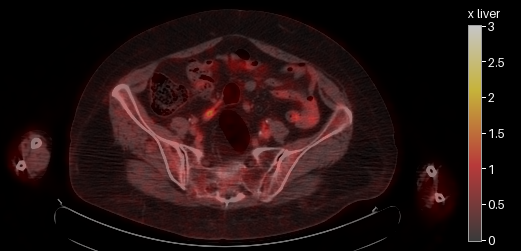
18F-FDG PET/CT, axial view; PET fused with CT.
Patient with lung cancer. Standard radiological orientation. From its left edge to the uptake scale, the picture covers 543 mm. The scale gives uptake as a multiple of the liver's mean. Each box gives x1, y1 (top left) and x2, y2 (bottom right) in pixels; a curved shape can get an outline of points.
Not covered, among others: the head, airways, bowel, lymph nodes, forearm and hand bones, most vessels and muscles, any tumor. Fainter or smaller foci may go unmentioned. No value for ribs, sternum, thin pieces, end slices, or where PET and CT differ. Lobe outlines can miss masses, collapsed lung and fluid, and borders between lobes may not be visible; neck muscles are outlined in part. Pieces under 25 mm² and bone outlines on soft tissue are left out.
Pelvic level.
| Structure | Location | Uptake |
|---|---|---|
| left iliac artery | x1=266 y1=119 x2=270 y2=123 | - |
| right iliac artery | x1=189 y1=117 x2=196 y2=123 | - |
| left iliac vein | x1=262 y1=130 x2=270 y2=138 | - |
| right iliac vein | x1=189 y1=126 x2=195 y2=134 | - |
| left deep back muscles | x1=239 y1=199 x2=253 y2=206 | - |
| right deep back muscles | x1=198 y1=197 x2=220 y2=206 | - |
| left gluteus maximus | x1=276 y1=174 x2=321 y2=202 | mean uptake 0.2 times the liver's |
| right gluteus maximus | x1=125 y1=160 x2=190 y2=204 | mean uptake 0.3 times the liver's |
| left gluteus medius | x1=291 y1=129 x2=349 y2=178 | mean uptake 0.3 times the liver's |
| right gluteus medius | outline 113,107 153,146 163,163 162,170 156,169 116,141 110,118 | mean uptake 0.4 times the liver's |
| left psoas | x1=268 y1=121 x2=287 y2=140 | mean uptake 0.3 times the liver's |
| left iliacus | outline 320,129 321,132 319,135 306,144 296,148 287,147 288,143 311,135 | - |
| right iliopsoas | outline 139,106 158,125 168,128 175,118 182,118 188,123 188,128 179,139 163,137 146,123 | mean uptake 0.4 times the liver's |
| left ilium | outline 340,105 346,106 350,111 350,124 309,148 294,164 282,188 265,201 263,193 269,187 283,150 294,151 311,143 325,129 | mean uptake 0.5 times the liver's |
| right ilium | outline 120,84 128,86 136,107 148,126 159,136 180,145 178,148 183,156 186,181 184,188 170,178 156,140 133,120 112,95 114,88 | mean uptake 0.6 times the liver's |
| sacrum | x1=180 y1=145 x2=282 y2=207 | mean uptake 0.5 times the liver's |